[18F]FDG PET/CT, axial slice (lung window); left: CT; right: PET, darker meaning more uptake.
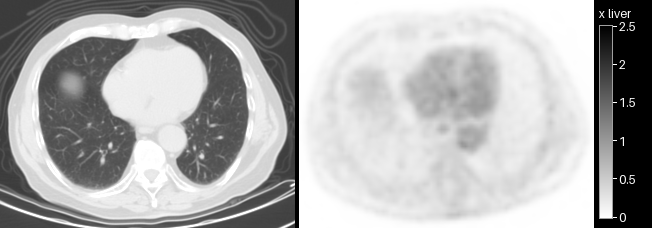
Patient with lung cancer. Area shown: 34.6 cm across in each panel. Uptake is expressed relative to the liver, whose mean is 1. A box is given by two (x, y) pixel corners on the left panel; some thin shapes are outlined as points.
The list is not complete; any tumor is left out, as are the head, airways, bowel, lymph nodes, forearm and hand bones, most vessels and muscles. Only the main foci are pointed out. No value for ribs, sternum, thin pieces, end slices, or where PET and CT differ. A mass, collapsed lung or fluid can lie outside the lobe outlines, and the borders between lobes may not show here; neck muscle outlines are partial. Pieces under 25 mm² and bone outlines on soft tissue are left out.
Chest.
Left lower lobe (176, 76)-(248, 184): mean uptake 0.2 times the liver's. Right lower lobe (38, 84)-(136, 189): mean uptake 0.3 times the liver's. Right middle lobe, (39, 36)-(137, 93), mean uptake 0.2 times the liver's. The left upper lobe is at (169, 27)-(242, 87), mean uptake 0.1 times the liver's. Myocardium at outline (182, 45) (191, 48) (198, 55) (203, 68) (204, 84) (196, 106) (186, 113) (177, 114) (192, 100) (197, 88) (197, 68) (187, 52) (176, 51) (168, 61) (164, 80) (151, 96) (148, 90) (165, 55). Left atrium, (140, 101)-(176, 124), mean uptake 0.8 times the liver's. The right atrium is at (101, 72)-(146, 117), mean uptake 0.7 times the liver's. The left ventricle is at (152, 51)-(197, 112), mean uptake 0.8 times the liver's. The right ventricle is at (122, 47)-(169, 93), mean uptake 0.7 times the liver's. Aorta (158, 125)-(186, 151): mean uptake 0.8 times the liver's. The left deep back muscles are at (158, 188)-(192, 206), mean uptake 0.3 times the liver's. The right deep back muscles are at (111, 188)-(147, 207), mean uptake 0.3 times the liver's. Sternum: (129, 26)-(154, 37). Vertebrae (parts of three levels): (136, 142)-(163, 170) and (136, 171)-(147, 181) and (155, 171)-(165, 181) and (140, 180)-(165, 197) and (152, 197)-(156, 206). Right ribs: (60, 36)-(74, 46) and (32, 72)-(38, 91) and (32, 104)-(37, 121) and (37, 133)-(43, 149) and (47, 162)-(67, 186) and outline (132, 167) (135, 170) (135, 175) (125, 188) (107, 195) (93, 195) (117, 185) (127, 176). The left ribs are at (224, 39)-(241, 58) and (244, 75)-(251, 88) and (248, 98)-(254, 111) and (246, 122)-(252, 139) and (218, 160)-(239, 185) and (167, 167)-(194, 191).